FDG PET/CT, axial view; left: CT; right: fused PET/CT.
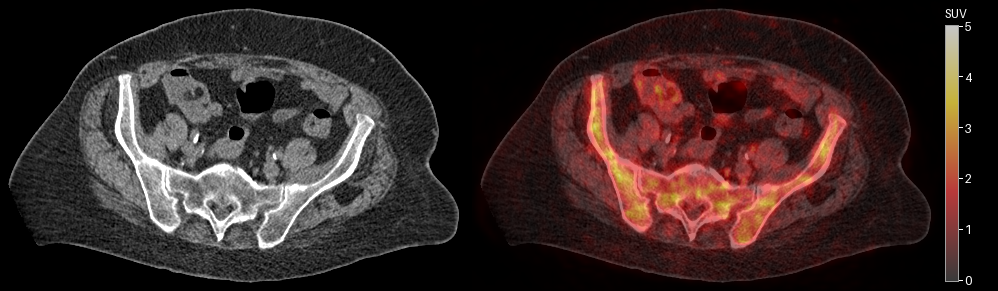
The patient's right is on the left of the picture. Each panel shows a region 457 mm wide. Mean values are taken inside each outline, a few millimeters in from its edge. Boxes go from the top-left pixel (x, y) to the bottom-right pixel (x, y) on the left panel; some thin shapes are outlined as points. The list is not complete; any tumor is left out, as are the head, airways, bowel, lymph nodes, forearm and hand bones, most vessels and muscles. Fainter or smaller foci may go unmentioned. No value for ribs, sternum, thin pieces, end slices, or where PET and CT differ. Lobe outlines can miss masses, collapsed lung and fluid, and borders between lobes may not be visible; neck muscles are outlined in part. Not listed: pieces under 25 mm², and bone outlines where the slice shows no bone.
Pelvis.
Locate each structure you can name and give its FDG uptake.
| Structure | Location | Uptake |
|---|---|---|
| left iliac artery | (273, 150) to (282, 159) | - |
| right iliac artery | (190, 130) to (198, 142) | - |
| left iliac vein | (264, 161) to (280, 177) | - |
| right iliac vein | (181, 141) to (195, 154) | - |
| left deep back muscles | (226, 227) to (252, 249) | SUVmean about 0.7 |
| right deep back muscles | (183, 221) to (212, 243) | SUVmean about 0.9 |
| left gluteus maximus | (293, 227) to (335, 246) | SUVmean about 0.5 |
| right gluteus maximus | outline (90, 181) (117, 195) (134, 210) (141, 223) (132, 222) (99, 202) (90, 191) | SUVmean about 0.4 |
| left gluteus medius | outline (380, 144) (392, 158) (391, 177) (380, 199) (351, 216) (336, 217) (314, 228) (301, 228) (299, 217) (319, 198) (333, 192) (345, 192) (366, 174) | SUVmean about 0.5 |
| right gluteus medius | outline (90, 93) (97, 93) (100, 97) (98, 131) (140, 186) (143, 200) (137, 205) (102, 180) (84, 159) (81, 112) | SUVmean about 0.7 |
| left gluteus minimus | (352, 143) to (369, 179) | - |
| right gluteus minimus | (102, 86) to (123, 156) | SUVmean about 0.8 |
| left iliopsoas | (281, 127) to (352, 182) | SUVmean about 1.0 |
| right iliopsoas | (135, 104) to (188, 157) | SUVmean about 1.0 |
| left ilium | outline (358, 115) (371, 118) (374, 125) (363, 141) (351, 174) (316, 194) (298, 212) (280, 242) (261, 248) (256, 232) (263, 225) (266, 212) (278, 208) (284, 199) (286, 186) (314, 183) (335, 168) (352, 137) | SUVmean about 2.3 |
| right ilium | outline (119, 75) (131, 77) (129, 88) (138, 145) (149, 157) (166, 167) (163, 178) (166, 193) (174, 200) (175, 213) (180, 220) (172, 231) (162, 229) (150, 217) (135, 164) (116, 136) | SUVmean about 2.6 |
| sacrum | (166, 164) to (283, 240) | SUVmean about 2.1 |